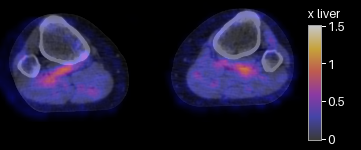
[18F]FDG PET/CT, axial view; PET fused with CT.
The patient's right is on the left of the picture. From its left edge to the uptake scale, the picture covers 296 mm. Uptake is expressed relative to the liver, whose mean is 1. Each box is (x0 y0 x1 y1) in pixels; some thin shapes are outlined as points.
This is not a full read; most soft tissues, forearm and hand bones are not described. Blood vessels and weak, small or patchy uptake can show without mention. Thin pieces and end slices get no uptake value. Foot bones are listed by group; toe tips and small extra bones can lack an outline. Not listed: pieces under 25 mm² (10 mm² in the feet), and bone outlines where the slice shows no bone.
Lower legs.
Anatomy and uptake:
- Left fibula: (262 50 282 71); about 0.1 x liver
- Right fibula: (17 55 39 77); about 0.2 x liver
- Left tibia: (213 11 260 59); about 0.1 x liver
- Right tibia: (39 16 89 65); about 0.1 x liver
A focus of increased uptake lies in the right lower leg, next to the right tibia, at (56 68 69 73); up to 0.9 x liver. A blood vessel, other physiologic uptake, inflammation or a lesion can look like this.